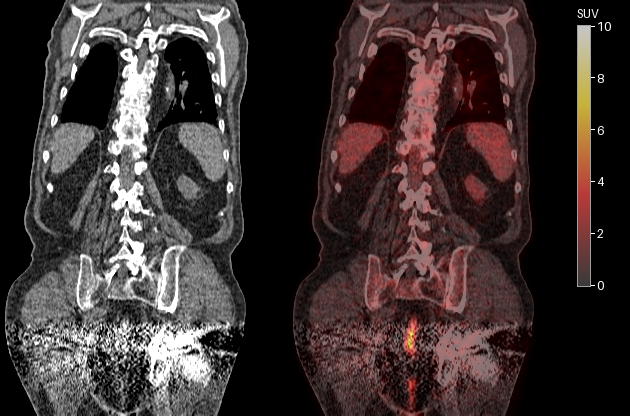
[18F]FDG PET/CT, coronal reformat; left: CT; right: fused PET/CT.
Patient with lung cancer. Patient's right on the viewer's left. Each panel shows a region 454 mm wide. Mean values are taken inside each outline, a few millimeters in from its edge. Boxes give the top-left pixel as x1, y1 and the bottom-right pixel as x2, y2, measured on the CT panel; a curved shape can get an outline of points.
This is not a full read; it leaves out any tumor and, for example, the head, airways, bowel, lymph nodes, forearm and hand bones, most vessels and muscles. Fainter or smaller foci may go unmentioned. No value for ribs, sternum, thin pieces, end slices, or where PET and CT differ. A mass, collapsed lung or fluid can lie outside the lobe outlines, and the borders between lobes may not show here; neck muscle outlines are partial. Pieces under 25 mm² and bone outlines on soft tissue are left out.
The plane lies in the back part of the trunk.
On this slice:
Left kidney: x1=176 y1=174 x2=199 y2=198; mean SUV 1.8
Liver: x1=49 y1=124 x2=93 y2=173; mean SUV 2.0
Lower lobe of the left lung: x1=157 y1=37 x2=216 y2=130; mean SUV 0.9
Lower lobe of the right lung: x1=61 y1=43 x2=117 y2=128; mean SUV 0.7
Spleen: x1=178 y1=124 x2=225 y2=181; mean SUV 2.1
Aorta: x1=164 y1=71 x2=174 y2=104
Left paraspinal muscles: x1=151 y1=7 x2=171 y2=27 and x1=141 y1=232 x2=154 y2=239; mean SUV 0.7
Right paraspinal muscles: x1=81 y1=201 x2=117 y2=261 and x1=123 y1=7 x2=144 y2=33; mean SUV 0.7
Left gluteus maximus: x1=170 y1=395 x2=192 y2=413; mean SUV 0.7
Right gluteus maximus: x1=22 y1=272 x2=88 y2=409; mean SUV 0.7
Left gluteus medius: x1=181 y1=251 x2=229 y2=321; mean SUV 0.7
Right gluteus medius: x1=60 y1=253 x2=78 y2=289; mean SUV 0.7
Left psoas muscle: x1=150 y1=180 x2=160 y2=205
Left pelvic bone: x1=148 y1=324 x2=192 y2=385; mean SUV 1.0
Left iliac bone: x1=158 y1=245 x2=187 y2=312; mean SUV 1.5
Right iliac bone: x1=76 y1=253 x2=92 y2=308; mean SUV 1.5
Sacrum: x1=89 y1=259 x2=160 y2=304; mean SUV 1.3
Left femur: x1=198 y1=347 x2=201 y2=355
Left scapula: outline 197,9 201,15 214,15 220,9 227,9 228,11 226,18 220,21 217,26 219,44 223,52 224,85 222,85 219,76 220,56 216,46 216,30 210,21 204,21 200,18; mean SUV 1.1
Right scapula: outline 98,4 96,12 83,22 74,50 71,53 81,23 79,17 73,14 72,7 81,11 92,11; mean SUV 1.1
Vertebrae (parts of 15 levels): x1=145 y1=4 x2=149 y2=10 and x1=144 y1=19 x2=150 y2=25 and x1=137 y1=24 x2=168 y2=38 and x1=127 y1=37 x2=141 y2=48 and x1=148 y1=37 x2=154 y2=51 and x1=129 y1=56 x2=136 y2=72 and x1=140 y1=60 x2=152 y2=72 and x1=126 y1=73 x2=150 y2=91 and x1=120 y1=90 x2=150 y2=108 and x1=120 y1=107 x2=146 y2=125 and x1=117 y1=122 x2=144 y2=141 and x1=112 y1=142 x2=141 y2=158 and x1=112 y1=161 x2=117 y2=173 and x1=134 y1=163 x2=141 y2=173 and x1=109 y1=178 x2=143 y2=211 and x1=136 y1=201 x2=152 y2=214 and x1=111 y1=202 x2=113 y2=207 and x1=120 y1=208 x2=136 y2=231 and x1=139 y1=221 x2=141 y2=229 and outline 123,227 125,227 131,240 134,242 141,242 138,250 135,252 128,241 125,243 123,241 118,241 122,235 and x1=153 y1=227 x2=155 y2=231 and x1=108 y1=244 x2=143 y2=261; mean SUV 1.8
Right ribs: x1=89 y1=28 x2=125 y2=42 and x1=79 y1=43 x2=88 y2=57 and x1=121 y1=49 x2=131 y2=61 and x1=71 y1=66 x2=75 y2=80 and x1=122 y1=66 x2=125 y2=76 and x1=60 y1=88 x2=65 y2=100 and x1=51 y1=116 x2=56 y2=126 and x1=112 y1=120 x2=116 y2=128 and x1=108 y1=142 x2=111 y2=151 and x1=43 y1=152 x2=47 y2=160 and x1=46 y1=184 x2=51 y2=192
Left ribs: outline 171,24 197,28 203,32 207,42 204,38 194,33 181,33 180,31 171,31 169,33 169,26 and x1=158 y1=39 x2=166 y2=48 and x1=207 y1=52 x2=213 y2=63 and x1=153 y1=54 x2=157 y2=66 and x1=212 y1=73 x2=218 y2=85 and x1=216 y1=94 x2=220 y2=106 and x1=219 y1=120 x2=223 y2=132 and x1=224 y1=150 x2=227 y2=160 and x1=228 y1=182 x2=232 y2=192
Further areas of uptake in the abdomen or pelvis: x1=118 y1=328 x2=125 y2=349; SUV up to 7.3 here.